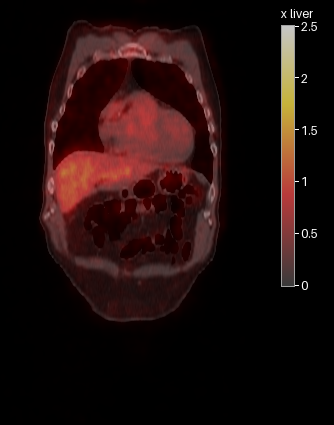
18F-FDG PET/CT, coronal slice; PET fused with CT.
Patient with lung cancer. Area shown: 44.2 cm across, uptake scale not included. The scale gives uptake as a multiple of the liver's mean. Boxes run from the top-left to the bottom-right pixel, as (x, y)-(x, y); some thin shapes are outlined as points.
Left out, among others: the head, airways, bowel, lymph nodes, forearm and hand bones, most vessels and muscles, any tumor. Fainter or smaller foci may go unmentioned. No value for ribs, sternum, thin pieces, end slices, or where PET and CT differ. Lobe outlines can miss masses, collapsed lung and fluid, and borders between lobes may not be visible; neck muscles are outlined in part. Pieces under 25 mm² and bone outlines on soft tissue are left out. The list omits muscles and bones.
The plane lies in the front part of the trunk.
Liver, (56, 150)-(160, 211), here 0.9 times the whole liver's mean. Right lower lobe: (54, 156)-(62, 168). Right middle lobe (54, 100)-(107, 155): mean uptake 0.3 times the liver's. Left upper lobe outline (136, 59) (153, 62) (154, 66) (155, 62) (160, 62) (161, 66) (174, 66) (175, 69) (179, 69) (182, 72) (184, 80) (192, 87) (207, 125) (207, 146) (212, 156) (210, 180) (199, 168) (192, 168) (196, 152) (197, 131) (195, 125) (191, 124) (183, 111) (175, 108) (170, 102) (165, 102) (160, 96) (154, 96) (150, 90) (146, 90) (146, 87) (139, 83) (132, 71) (132, 62) (135, 62): mean uptake 0.2 times the liver's. Right upper lobe (68, 59)-(125, 102): mean uptake 0.2 times the liver's. Stomach (120, 169)-(187, 199): mean uptake 0.4 times the liver's. Myocardium, outline (160, 109) (175, 109) (176, 112) (181, 112) (181, 115) (190, 122) (194, 146) (191, 155) (185, 158) (184, 161) (163, 161) (151, 146) (149, 125) (152, 116) (155, 115) (155, 112) (159, 112), mean uptake 0.5 times the liver's. Right atrium: (100, 103)-(117, 140). The left ventricle is at (159, 116)-(189, 158), mean uptake 0.5 times the liver's. Right ventricle, (115, 94)-(162, 161), mean uptake 0.6 times the liver's.